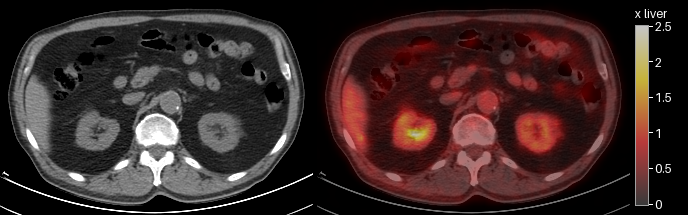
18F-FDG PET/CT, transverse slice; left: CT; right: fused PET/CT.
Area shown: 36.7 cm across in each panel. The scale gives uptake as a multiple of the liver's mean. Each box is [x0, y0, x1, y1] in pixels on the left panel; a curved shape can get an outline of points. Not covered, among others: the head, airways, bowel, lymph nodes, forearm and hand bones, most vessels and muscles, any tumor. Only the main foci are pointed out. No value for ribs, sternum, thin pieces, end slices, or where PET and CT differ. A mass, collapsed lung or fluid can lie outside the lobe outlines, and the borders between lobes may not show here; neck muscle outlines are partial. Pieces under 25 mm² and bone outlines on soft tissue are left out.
Abdominal level.
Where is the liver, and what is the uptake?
At [25, 76, 49, 149]; mean uptake on this slice 0.9 times the whole liver's mean.
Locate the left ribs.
At [283, 65, 290, 79] and [272, 135, 285, 153] and [184, 157, 199, 167] and [227, 172, 245, 180].
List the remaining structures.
Right kidney: [76, 111, 118, 149]; about 1.1 x liver
Vertebrae (parts of two levels): [136, 114, 177, 144] and [139, 152, 147, 163] and [166, 152, 173, 161] and [144, 157, 170, 185]; about 0.6 x liver
Right paraspinal muscles: [95, 167, 151, 193]; about 0.3 x liver
Right ribs: [26, 130, 37, 149] and [115, 160, 129, 168] and [70, 173, 83, 180]
Left paraspinal muscles: [163, 164, 219, 192]; about 0.3 x liver
Aorta: [159, 90, 180, 113]; about 0.8 x liver
Left kidney: [197, 112, 241, 152]; about 1.0 x liver
IVC: [122, 91, 144, 103]
Pancreas: [131, 67, 152, 86]; about 0.5 x liver
Increased uptake in or close to the right kidney lies at [94, 131, 103, 136]; up to 2.4 x liver.